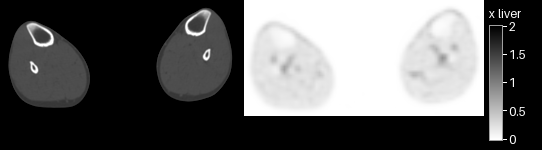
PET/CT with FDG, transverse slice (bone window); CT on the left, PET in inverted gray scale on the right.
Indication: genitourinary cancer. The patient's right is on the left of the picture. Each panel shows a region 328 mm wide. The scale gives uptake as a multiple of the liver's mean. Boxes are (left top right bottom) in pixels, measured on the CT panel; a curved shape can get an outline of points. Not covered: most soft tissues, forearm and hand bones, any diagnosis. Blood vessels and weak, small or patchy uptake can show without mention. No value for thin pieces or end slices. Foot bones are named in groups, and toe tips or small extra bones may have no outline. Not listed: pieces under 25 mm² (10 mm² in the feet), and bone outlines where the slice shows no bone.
Lower legs.
[{"structure": "left fibula", "location": "(202 49 210 60)"}, {"structure": "right fibula", "location": "(30 61 38 73)"}, {"structure": "left tibia", "location": "(185 9 211 36)", "uptake": "mean uptake 0.1 times the liver's"}, {"structure": "right tibia", "location": "(26 22 53 47)", "uptake": "mean uptake 0.1 times the liver's"}]